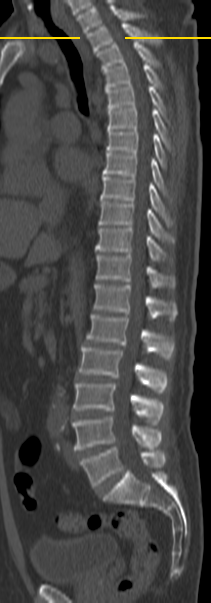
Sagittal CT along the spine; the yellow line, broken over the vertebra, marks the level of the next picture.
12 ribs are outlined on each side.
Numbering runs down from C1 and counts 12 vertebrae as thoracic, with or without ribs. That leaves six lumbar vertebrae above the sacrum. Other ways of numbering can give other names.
The line runs through the body of T2.
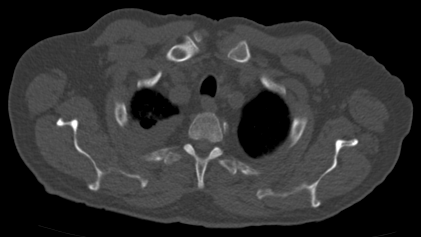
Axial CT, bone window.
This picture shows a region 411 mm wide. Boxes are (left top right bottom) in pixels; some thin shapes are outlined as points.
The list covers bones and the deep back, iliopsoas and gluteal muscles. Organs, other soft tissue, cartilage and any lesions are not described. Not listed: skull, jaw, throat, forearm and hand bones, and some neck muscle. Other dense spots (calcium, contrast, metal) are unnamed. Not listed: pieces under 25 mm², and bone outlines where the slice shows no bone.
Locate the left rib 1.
At (261 78 284 96).
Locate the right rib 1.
At (137 72 160 88).
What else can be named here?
Right rib 3: (147 149 168 160)
Part of T3: (221 159 235 172) and (165 153 178 163) and (210 147 221 155) and (184 144 193 151)
Left rib 3: (234 161 256 174)
T2: (188 113 221 141) and outline 188,152 195,153 199,158 207,158 210,155 220,155 221,153 220,155 216,155 215,157 210,158 207,162 203,173 203,186 201,188 197,186 197,182 199,181 197,180 196,161
Right clavicle: (164 37 198 62)
Right paraspinal muscles: (164 156 193 186)
Left scapula: outline 354,138 357,143 343,147 337,155 336,166 319,181 317,206 311,204 309,193 303,189 287,196 260,197 257,194 261,190 258,189 290,186 301,181 311,184 331,165 335,141
Left rib 2: (290 118 306 146) and (223 123 226 131)
Right scapula: outline 60,118 77,120 77,142 102,172 107,168 121,169 127,174 141,175 146,184 142,188 134,182 135,179 109,172 101,177 97,189 91,189 89,185 96,179 94,166 75,148 72,129 56,124
Right rib 2: (116 102 127 126)
Left clavicle: (228 40 250 62)
Left paraspinal muscles: (207 164 235 191)
Sternum: (194 34 200 41)